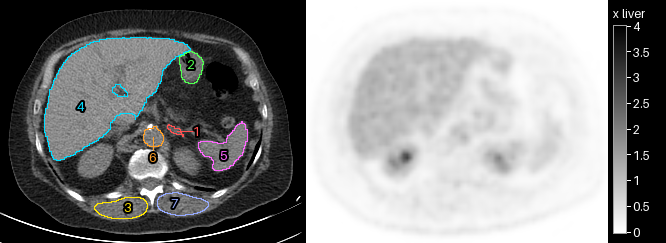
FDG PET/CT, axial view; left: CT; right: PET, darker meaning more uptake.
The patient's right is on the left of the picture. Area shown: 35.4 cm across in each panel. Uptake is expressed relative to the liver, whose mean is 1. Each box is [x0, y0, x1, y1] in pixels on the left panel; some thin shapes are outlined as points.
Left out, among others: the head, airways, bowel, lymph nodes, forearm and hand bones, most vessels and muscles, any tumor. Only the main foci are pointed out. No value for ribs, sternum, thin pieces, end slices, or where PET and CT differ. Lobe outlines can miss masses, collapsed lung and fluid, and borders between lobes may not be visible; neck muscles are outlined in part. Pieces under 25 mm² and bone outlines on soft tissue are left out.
Abdominal level.
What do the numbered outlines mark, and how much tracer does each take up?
1: left adrenal
2: stomach with its contents, about 0.7 x liver
3: right paraspinal muscles, about 0.4 x liver
4: liver, mean uptake on this slice 1.1 times the whole liver's mean
5: spleen, about 0.6 x liver
6: aorta, about 0.9 x liver
7: left paraspinal muscles, about 0.3 x liver
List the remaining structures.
Right adrenal: [106, 125, 128, 137]
Left kidney: [175, 148, 198, 173]
Right kidney: [77, 144, 112, 177]; about 1.7 x liver
Lower lobe of the left lung: [249, 142, 260, 164]
IVC: [113, 114, 134, 125]
Portal or splenic vein: [113, 85, 120, 92]
Vertebrae (parts of two levels): [129, 150, 158, 167] and [131, 165, 166, 179] and [140, 186, 161, 203]
Right ribs: [34, 101, 39, 113] and [36, 136, 41, 152] and [67, 189, 83, 200] and [106, 193, 120, 197]
Left ribs: [252, 81, 258, 88] and [263, 105, 266, 117] and [254, 147, 261, 163] and [174, 183, 184, 188] and [212, 189, 226, 197]
On PET there is increased uptake at [95, 152, 104, 162], in or next to the right kidney (up to 2.9 x liver).